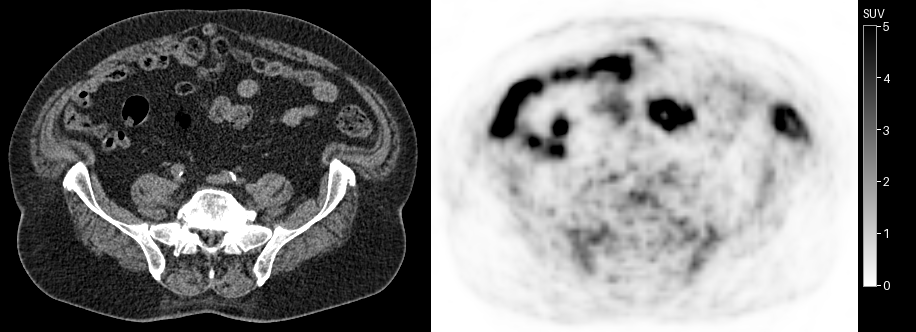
[18F]FDG PET/CT, transverse slice; left: CT; right: PET, darker meaning more uptake.
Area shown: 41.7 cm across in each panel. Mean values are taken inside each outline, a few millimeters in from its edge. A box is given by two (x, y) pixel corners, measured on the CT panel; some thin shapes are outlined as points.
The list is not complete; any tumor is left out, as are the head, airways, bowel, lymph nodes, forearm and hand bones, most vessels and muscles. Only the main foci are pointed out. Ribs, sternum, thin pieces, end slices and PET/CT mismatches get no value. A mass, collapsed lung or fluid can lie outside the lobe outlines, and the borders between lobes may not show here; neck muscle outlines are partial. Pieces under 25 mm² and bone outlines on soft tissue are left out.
Pelvis.
Structures:
Left iliac artery: (223, 172)-(242, 181)
Right iliac artery: (170, 164)-(183, 177)
Left iliac vein: (207, 175)-(226, 185)
Right common iliac vein: (175, 178)-(182, 181)
Left paraspinal muscles: (218, 259)-(251, 295); mean SUV 1.0
Right paraspinal muscles: (167, 256)-(206, 294); mean SUV 1.0
Left gluteus medius: outline (349, 190) (354, 193) (356, 208) (348, 232) (339, 245) (309, 258) (296, 268) (278, 269) (278, 255) (295, 239) (325, 221) (340, 206); mean SUV 0.7
Right gluteus medius: outline (73, 198) (82, 202) (107, 226) (136, 242) (143, 256) (139, 268) (127, 265) (108, 252) (92, 248) (78, 237) (67, 206) (69, 199); mean SUV 0.9
Left psoas muscle: (247, 173)-(289, 214); mean SUV 1.1
Left iliacus muscle: outline (324, 173) (326, 197) (322, 208) (297, 225) (281, 225) (280, 222) (304, 199) (317, 192); mean SUV 0.8
Right psoas muscle: (133, 175)-(172, 215); mean SUV 1.3
Right iliacus muscle: outline (95, 181) (99, 182) (110, 201) (139, 216) (140, 220) (123, 220) (106, 211) (96, 197) (93, 188); mean SUV 1.2
Left iliac bone: outline (332, 158) (339, 159) (353, 172) (354, 185) (346, 189) (328, 214) (277, 250) (268, 277) (258, 285) (253, 266) (275, 229) (297, 229) (323, 208); mean SUV 2.1
Right iliac bone: outline (78, 161) (85, 164) (95, 201) (107, 213) (130, 226) (146, 224) (149, 237) (165, 261) (159, 280) (150, 272) (146, 255) (134, 238) (96, 214) (74, 189) (64, 188) (67, 172); mean SUV 2.1
Sacrum: (149, 219)-(271, 254); mean SUV 2.3
Vertebra: (178, 190)-(254, 223) and (184, 246)-(196, 252) and (226, 246)-(239, 254); mean SUV 2.2
There is also increased uptake at (59, 78)-(111, 137), (155, 55)-(200, 81), (343, 107)-(369, 132), (121, 118)-(136, 137) and (121, 69)-(148, 80) (brightest of these: peak above the display maximum of SUV 5), outside the named organs. Uptake is also increased at (218, 99)-(262, 130) (peak above the display maximum of SUV 5).